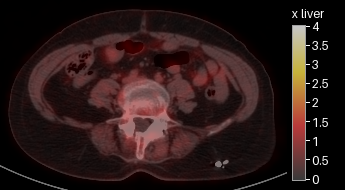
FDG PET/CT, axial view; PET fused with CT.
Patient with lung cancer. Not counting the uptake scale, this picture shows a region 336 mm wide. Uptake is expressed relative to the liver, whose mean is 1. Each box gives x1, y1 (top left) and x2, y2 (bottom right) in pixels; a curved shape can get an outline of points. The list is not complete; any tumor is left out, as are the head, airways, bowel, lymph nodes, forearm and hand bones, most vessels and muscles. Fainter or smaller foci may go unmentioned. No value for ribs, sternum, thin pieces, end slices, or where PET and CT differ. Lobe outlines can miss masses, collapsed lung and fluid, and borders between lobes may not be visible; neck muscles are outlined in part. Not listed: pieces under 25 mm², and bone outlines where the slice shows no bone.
The slice passes through the abdomen.
Outlined structures:
- Left iliac artery: x1=155 y1=75 x2=161 y2=81
- Right iliac artery: x1=129 y1=70 x2=137 y2=78
- Right common iliac vein: x1=123 y1=76 x2=131 y2=83
- Left paraspinal muscles: x1=148 y1=133 x2=195 y2=161; about 0.5 x liver
- Right paraspinal muscles: x1=91 y1=127 x2=133 y2=159; about 0.4 x liver
- Left psoas muscle: x1=168 y1=79 x2=191 y2=111; about 0.4 x liver
- Right psoas muscle: x1=91 y1=79 x2=117 y2=107; about 0.5 x liver
- Vertebrae (parts of two levels): x1=124 y1=80 x2=158 y2=94 and outline 159,99 166,104 166,115 179,124 163,128 159,136 146,144 142,157 138,158 136,137 129,135 127,131 125,134 123,128 116,127 116,123 111,124 107,120 121,117 125,113 123,106 127,103; about 0.8 x liver